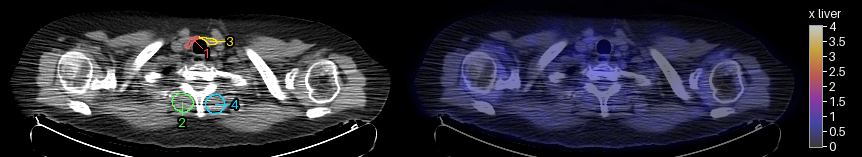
PET/CT with FDG, axial view; CT on the left, PET fused with CT on the right.
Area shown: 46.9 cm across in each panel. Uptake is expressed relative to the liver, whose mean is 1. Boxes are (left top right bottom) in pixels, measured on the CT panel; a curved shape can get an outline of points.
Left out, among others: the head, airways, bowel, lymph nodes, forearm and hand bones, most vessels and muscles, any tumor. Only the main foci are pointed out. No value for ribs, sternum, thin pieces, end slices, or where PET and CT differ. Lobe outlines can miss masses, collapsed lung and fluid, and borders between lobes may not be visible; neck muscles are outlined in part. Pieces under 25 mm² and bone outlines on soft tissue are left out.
Level of the thoracic inlet.
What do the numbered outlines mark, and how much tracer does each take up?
1: right lobe of the thyroid
2: right paraspinal muscles, about 0.5 x liver
3: left lobe of the thyroid
4: left paraspinal muscles, about 0.4 x liver
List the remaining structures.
Left clavicle: outline 249,51 273,74 279,85 288,93 287,98 280,100 272,94 248,54
Right clavicle: outline 156,43 159,44 156,50 137,71 134,71 132,66 139,54 150,45 and (116 84 126 90)
Left humerus: (305 62 339 104); about 0.2 x liver
Right humerus: (58 51 93 94); about 0.2 x liver
Left scapula: (307 104 328 116) and (285 70 297 92)
Right scapula: (89 70 116 90) and (70 100 89 112); about 0.5 x liver
Vertebra: (184 64 213 80) and outline 209,85 214,85 215,88 203,98 201,102 202,115 199,116 194,97 183,90 181,86 189,86 194,91 202,91; about 0.8 x liver
Right rib: (146 73 159 82)
Left rib: (232 75 244 85)